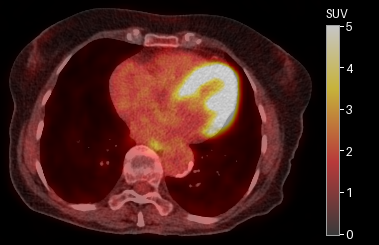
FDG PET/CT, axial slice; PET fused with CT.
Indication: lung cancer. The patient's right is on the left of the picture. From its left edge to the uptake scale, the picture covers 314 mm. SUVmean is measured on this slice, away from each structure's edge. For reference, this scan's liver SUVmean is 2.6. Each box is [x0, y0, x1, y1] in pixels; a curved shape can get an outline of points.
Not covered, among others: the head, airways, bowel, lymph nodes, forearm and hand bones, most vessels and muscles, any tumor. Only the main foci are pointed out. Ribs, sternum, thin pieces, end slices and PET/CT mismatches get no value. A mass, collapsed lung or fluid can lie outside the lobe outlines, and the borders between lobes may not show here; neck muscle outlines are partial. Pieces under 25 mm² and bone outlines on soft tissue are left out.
Thoracic level.
| Structure | Location | Uptake |
|---|---|---|
| left lower lobe | [166, 133, 261, 216] | SUVmean 0.7, well below the liver |
| right lower lobe | [41, 108, 133, 203] | SUVmean 0.6, well below the liver |
| right middle lobe | [46, 39, 139, 113] | SUVmean 0.4, well below the liver |
| left upper lobe | [221, 56, 261, 133] | SUVmean 0.7, well below the liver |
| myocardium | outline 211,63 224,65 233,73 237,83 236,104 217,132 198,135 197,131 211,125 225,110 229,98 225,74 212,70 185,92 170,96 169,93 189,74 | above SUV 5, the top of the scale |
| left atrium | [132, 110, 196, 141] | SUVmean 2.0, below the liver |
| right atrium | [109, 62, 160, 118] | SUVmean 2.0, below the liver |
| left ventricle | [168, 71, 228, 130] | SUVmean 3.6, above the liver |
| right ventricle | [138, 51, 210, 95] | SUVmean 2.1, below the liver |
| aorta | [163, 145, 193, 176] | SUVmean 1.9, below the liver |
| left deep back muscles | [145, 207, 182, 227] | SUVmean 1.0 |
| right deep back muscles | [97, 205, 134, 223] | SUVmean 1.0 |
| sternum | [144, 34, 173, 46] | - |
| vertebrae (parts of three levels) | [126, 145, 156, 156] and [125, 164, 162, 189] and [109, 190, 170, 215] and [137, 211, 144, 226] | SUVmean 1.2 |
| right ribs | [57, 57, 70, 73] and [41, 91, 50, 104] and [37, 122, 42, 139] and [37, 162, 48, 189] and [74, 205, 96, 209] | - |
| left ribs | [245, 70, 254, 90] and [258, 105, 265, 121] and [262, 136, 265, 153] and [246, 170, 257, 195] and [186, 214, 216, 223] | - |